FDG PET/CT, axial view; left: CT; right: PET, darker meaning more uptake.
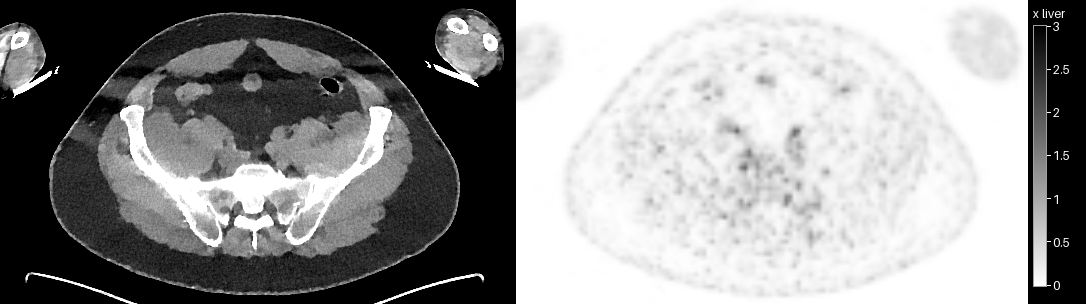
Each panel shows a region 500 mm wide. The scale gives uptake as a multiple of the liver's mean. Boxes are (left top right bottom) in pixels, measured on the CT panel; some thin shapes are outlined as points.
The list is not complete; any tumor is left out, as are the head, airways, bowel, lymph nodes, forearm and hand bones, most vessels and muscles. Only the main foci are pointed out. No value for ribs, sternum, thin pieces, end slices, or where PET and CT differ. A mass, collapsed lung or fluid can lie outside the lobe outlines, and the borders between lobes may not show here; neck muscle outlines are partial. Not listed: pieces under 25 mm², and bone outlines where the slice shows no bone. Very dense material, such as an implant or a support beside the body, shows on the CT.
Pelvis.
Anatomy and uptake:
Left iliac artery: (272 128 285 140)
Right iliac artery: outline 206,116 213,117 215,121 230,131 233,144 228,144 210,124 204,121
Left iliac vein: (275 141 290 163); mean uptake 0.8 times the liver's
Right iliac vein: (218 148 236 166); mean uptake 0.8 times the liver's
Left deep back muscles: (260 228 285 253); mean uptake 0.3 times the liver's
Right deep back muscles: (224 227 250 253); mean uptake 0.3 times the liver's
Left gluteus maximus: (308 210 379 250); mean uptake 0.2 times the liver's
Right gluteus maximus: outline 118,202 133,205 161,224 187,234 197,242 197,249 180,249 144,232 118,212; mean uptake 0.2 times the liver's
Left gluteus medius: outline 397,131 404,133 408,145 408,163 397,186 379,200 352,210 344,217 329,220 326,214 337,197 386,160; mean uptake 0.2 times the liver's
Right gluteus medius: outline 104,153 119,157 129,170 174,202 182,214 179,223 164,220 157,213 127,200 107,183 100,166 100,156; mean uptake 0.2 times the liver's
Right gluteus minimus: outline 117,125 122,125 125,130 126,152 145,176 138,175 121,161 114,133
Left iliopsoas: (289 107 371 173); mean uptake 0.2 times the liver's
Right iliopsoas: (144 113 219 175); mean uptake 0.3 times the liver's
Left ilium: outline 371,106 390,110 381,135 380,158 351,178 334,196 317,228 303,243 293,244 288,240 287,230 312,197 315,178 340,175 355,162 364,148 370,131; mean uptake 0.3 times the liver's
Right ilium: outline 133,103 143,107 142,129 149,152 175,178 191,178 192,197 217,221 221,236 218,244 201,240 163,184 135,162 130,151 129,127 120,114 123,107; mean uptake 0.3 times the liver's
Sacrum: (192 164 314 248); mean uptake 0.5 times the liver's